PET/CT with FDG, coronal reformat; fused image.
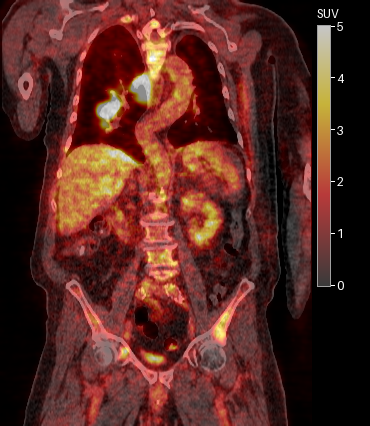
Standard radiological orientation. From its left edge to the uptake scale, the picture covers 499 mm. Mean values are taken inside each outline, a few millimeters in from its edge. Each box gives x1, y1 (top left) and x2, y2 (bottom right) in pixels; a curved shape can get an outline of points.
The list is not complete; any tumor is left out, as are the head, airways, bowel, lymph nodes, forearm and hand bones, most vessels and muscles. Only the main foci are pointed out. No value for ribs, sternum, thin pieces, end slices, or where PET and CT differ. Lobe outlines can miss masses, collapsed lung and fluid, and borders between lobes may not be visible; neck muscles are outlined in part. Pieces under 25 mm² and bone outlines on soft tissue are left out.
The plane lies in the middle of the trunk.
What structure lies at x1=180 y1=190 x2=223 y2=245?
Left kidney, SUVmean about 3.0, similar to the liver.
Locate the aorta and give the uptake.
Outline 169,56 177,56 189,68 192,77 192,91 189,96 189,104 184,113 170,125 155,128 153,131 154,136 163,146 170,163 168,185 161,189 157,183 154,165 136,138 135,131 139,122 146,116 156,113 162,103 171,98 175,91 175,86 165,67 165,62; SUVmean about 2.3, below the liver.
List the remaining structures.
Left adrenal gland: x1=180 y1=173 x2=182 y2=179
Right external iliac vein: x1=124 y1=330 x2=131 y2=339
Left external iliac vein: x1=188 y1=327 x2=193 y2=339
Left ribs: x1=173 y1=23 x2=203 y2=31 and x1=166 y1=39 x2=170 y2=50 and x1=208 y1=43 x2=217 y2=52 and x1=218 y1=64 x2=224 y2=76 and x1=223 y1=86 x2=228 y2=98 and x1=229 y1=109 x2=234 y2=121 and x1=237 y1=133 x2=242 y2=147 and x1=247 y1=169 x2=249 y2=179 and x1=246 y1=208 x2=249 y2=217
Right scapula: outline 60,0 73,0 73,3 70,3 69,4 69,7 71,9 76,9 77,11 78,11 79,9 81,9 82,11 83,9 90,9 91,8 96,8 97,6 104,6 104,8 103,8 102,10 99,10 98,8 95,8 94,10 87,10 86,12 79,12 78,14 73,14 72,16 71,16 70,18 69,18 68,20 67,20 66,22 64,23 64,25 62,28 62,31 61,32 61,38 60,38 59,40 58,40 57,38 53,38 51,37 50,35 49,35 49,30 50,30 51,28 60,28 63,23 63,17 64,16 64,13 62,9 60,8; SUVmean about 0.8
Left gluteus medius: x1=239 y1=293 x2=256 y2=346; SUVmean about 0.7
Right gluteus medius: x1=58 y1=304 x2=73 y2=337; SUVmean about 0.7
Right humerus: x1=18 y1=71 x2=32 y2=98; SUVmean about 0.9
Left deep back muscles: x1=155 y1=0 x2=173 y2=23; SUVmean about 1.1
Right hip bone: outline 71,280 75,280 78,283 88,305 105,331 121,338 140,363 148,370 156,373 156,380 152,384 149,384 141,370 133,363 119,365 115,363 114,356 110,357 104,348 94,344 96,342 92,339 92,328 79,300 65,288 66,283; SUVmean about 1.6
Right adrenal gland: x1=124 y1=173 x2=135 y2=192
Left humerus: x1=303 y1=163 x2=310 y2=196; SUVmean about 1.1
Right external iliac artery: x1=126 y1=321 x2=130 y2=329
Right deep back muscles: x1=127 y1=0 x2=148 y2=23; SUVmean about 1.3
Left pubic bone: x1=159 y1=368 x2=172 y2=387; SUVmean about 1.4
Left lower lobe: x1=168 y1=36 x2=236 y2=147; SUVmean about 0.8, well below the liver
Right ribs: x1=122 y1=15 x2=129 y2=22 and x1=88 y1=30 x2=96 y2=42 and x1=136 y1=30 x2=142 y2=38 and x1=141 y1=43 x2=143 y2=50 and x1=80 y1=51 x2=84 y2=61 and x1=77 y1=69 x2=81 y2=83 and x1=73 y1=96 x2=78 y2=104 and x1=70 y1=113 x2=76 y2=123 and x1=65 y1=137 x2=70 y2=151 and x1=57 y1=169 x2=61 y2=177 and x1=51 y1=199 x2=55 y2=209
Right lower lobe: x1=68 y1=69 x2=145 y2=162; SUVmean about 0.9, well below the liver
Liver: x1=58 y1=145 x2=134 y2=235; SUVmean about 2.8 outside the focus
Vertebrae (parts of 9 levels): x1=150 y1=9 x2=154 y2=16 and x1=132 y1=15 x2=137 y2=22 and x1=143 y1=19 x2=159 y2=29 and x1=157 y1=23 x2=171 y2=37 and x1=143 y1=30 x2=152 y2=46 and x1=145 y1=45 x2=166 y2=61 and x1=147 y1=62 x2=162 y2=76 and x1=150 y1=195 x2=163 y2=200 and x1=150 y1=212 x2=165 y2=217 and x1=141 y1=221 x2=172 y2=241 and x1=143 y1=244 x2=175 y2=265 and x1=149 y1=270 x2=175 y2=279; SUVmean about 2.2 away from the foci
Pancreas: x1=209 y1=180 x2=217 y2=196
Right iliac artery: x1=135 y1=287 x2=145 y2=299
Right iliopsoas: outline 136,251 138,253 138,262 135,268 132,294 123,315 121,333 120,335 113,335 108,333 108,330 89,305 85,295 99,306 109,310 112,307 112,298 115,294 116,285 133,262 and x1=80 y1=360 x2=97 y2=378; SUVmean about 0.9
Spleen: x1=182 y1=141 x2=243 y2=202; SUVmean about 2.1, below the liver
Right upper lobe: x1=82 y1=26 x2=142 y2=78; SUVmean about 1.1, well below the liver
Left ilium and acetabulum: outline 243,278 251,281 253,288 237,302 234,311 231,313 231,318 224,334 224,344 221,346 210,344 201,354 196,355 196,365 195,363 191,365 183,359 185,349 188,348 194,338 209,330 218,320 218,317 232,303; SUVmean about 1.7
Left gluteus minimus: x1=230 y1=304 x2=243 y2=352; SUVmean about 0.9
Left iliopsoas: outline 177,227 203,283 208,312 217,308 237,285 231,303 213,321 213,324 201,333 196,331 190,297 183,280 183,268 178,250 181,238 175,232 and x1=221 y1=360 x2=236 y2=386; SUVmean about 0.8
Left femur: x1=200 y1=343 x2=225 y2=371; SUVmean about 0.4
Right femur: x1=94 y1=345 x2=112 y2=367; SUVmean about 0.6
Right gluteus minimus: x1=71 y1=297 x2=86 y2=339; SUVmean about 0.9
Left iliac artery: x1=164 y1=283 x2=181 y2=301 and x1=188 y1=312 x2=194 y2=327; SUVmean about 2.4, similar to the liver
Urinary bladder: x1=140 y1=351 x2=165 y2=365; peak SUV 4.8 in this picture
Right common iliac vein: x1=140 y1=276 x2=150 y2=286
Left iliac vein: x1=151 y1=281 x2=165 y2=297; SUVmean about 1.9, below the liver
Left scapula: outline 204,6 207,6 204,11 207,18 221,26 229,42 234,43 235,50 233,52 230,52 221,28 213,23 207,22 203,14 193,12 193,9 200,9
Increased uptake in or close to the urinary bladder lies at x1=148 y1=357 x2=160 y2=361; peak SUV 4.8 in this picture. On PET there is increased uptake at x1=184 y1=201 x2=187 y2=202, x1=196 y1=235 x2=201 y2=239 and x1=208 y1=221 x2=213 y2=226, in or next to the left kidney (brightest of these: peak over SUV 5, where the scale ends).
An area of increased uptake lies in the right lung field, in or next to the right lower lobe, covering x1=96 y1=90 x2=121 y2=128; peak over SUV 5, where the scale ends. There is a focus of increased uptake in the chest, right of the midline, next to the right lower lobe and the spine (peak over SUV 5, where the scale ends), at x1=129 y1=71 x2=154 y2=102. Focal uptake at the edge of the spine, at x1=149 y1=53 x2=157 y2=61: peak over SUV 5, where the scale ends. There is a focus of increased uptake in the liver (peak over SUV 5, where the scale ends), at x1=105 y1=150 x2=135 y2=164. There is a focus of increased uptake in the spine (peak SUV 4.4 in this picture), at x1=157 y1=53 x2=160 y2=55. Focal uptake in the spine, at x1=161 y1=255 x2=164 y2=256: peak SUV 4.3 in this picture. At the edge of a vertebra, degenerative change or muscle can take up FDG; infection, inflammation or a tumor can look the same.